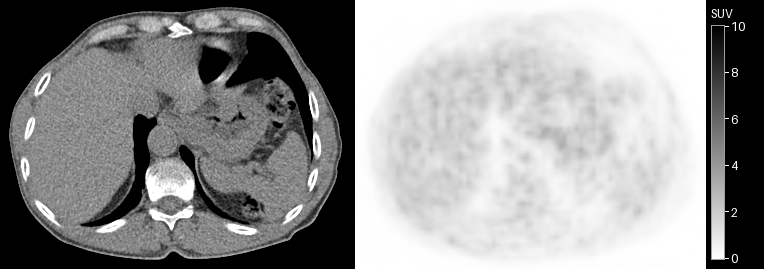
FDG PET/CT, axial slice; CT on the left, PET in inverted gray scale on the right.
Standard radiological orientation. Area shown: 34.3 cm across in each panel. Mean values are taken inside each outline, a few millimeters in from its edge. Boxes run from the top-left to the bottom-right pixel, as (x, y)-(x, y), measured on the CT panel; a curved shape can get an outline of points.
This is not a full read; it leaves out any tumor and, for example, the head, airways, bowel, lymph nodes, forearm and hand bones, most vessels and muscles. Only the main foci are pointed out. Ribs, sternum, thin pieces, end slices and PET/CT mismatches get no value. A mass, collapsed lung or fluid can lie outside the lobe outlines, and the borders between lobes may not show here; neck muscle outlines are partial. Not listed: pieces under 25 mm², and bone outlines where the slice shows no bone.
Lower chest and upper abdomen.
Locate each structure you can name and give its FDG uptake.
Outlined structures:
- Liver: (30, 41)-(204, 222); SUVmean 1.7
- Left lower lobe: outline (254, 53) (255, 53) (256, 56) (259, 55) (264, 56) (264, 57) (261, 58) (266, 62) (267, 68) (272, 70) (272, 72) (275, 73) (276, 75) (277, 73) (296, 73) (298, 75) (298, 77) (300, 78) (301, 83) (303, 84) (304, 87) (304, 91) (306, 92) (307, 95) (307, 103) (309, 104) (310, 135) (312, 136) (312, 138) (310, 139) (310, 143) (310, 141) (308, 140) (307, 132) (305, 131) (304, 119) (302, 118) (301, 109) (299, 108) (299, 104) (297, 103) (296, 96) (294, 95) (293, 89) (288, 85) (287, 82) (283, 78) (279, 77) (278, 75) (275, 74) (259, 75) (258, 77) (248, 78) (247, 80) (237, 81) (236, 83) (231, 83) (230, 85) (228, 85) (227, 82) (230, 80) (231, 76) (233, 78) (241, 78) (244, 75) (249, 75) (250, 74) (248, 69) (250, 69) (251, 66) (253, 65) (254, 61) (253, 59) (256, 58) (254, 57) and (180, 146)-(195, 174) and (196, 178)-(229, 217)
- Right lower lobe: outline (139, 115) (155, 119) (155, 125) (146, 136) (149, 161) (139, 200) (133, 208) (110, 222) (91, 225) (112, 213) (133, 188) (136, 180) (134, 119); SUVmean 0.4
- Left upper lobe: (233, 33)-(296, 77); SUVmean 0.2
- Spleen: (200, 132)-(306, 218); SUVmean 1.3
- Stomach: (182, 93)-(266, 161) and (199, 44)-(224, 85); SUVmean 1.9
- Aorta: (148, 126)-(178, 155); SUVmean 0.9
- Inferior vena cava: (133, 93)-(158, 117); SUVmean 1.5
- Left deep back muscles: (176, 218)-(238, 249); SUVmean 0.8
- Right deep back muscles: (110, 219)-(166, 248); SUVmean 0.9
- Sternum: (171, 23)-(189, 36)
- Vertebra: (147, 175)-(193, 201) and (153, 209)-(190, 228)
- Right ribs: (35, 75)-(49, 95) and (25, 118)-(33, 138) and (22, 159)-(29, 180) and (36, 201)-(56, 223) and (99, 219)-(124, 231)
- Left ribs: (310, 93)-(317, 119) and (313, 133)-(320, 157) and (308, 170)-(315, 189) and (284, 206)-(301, 222) and (227, 224)-(255, 233)